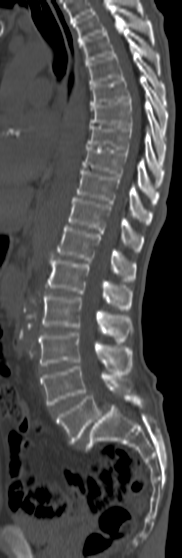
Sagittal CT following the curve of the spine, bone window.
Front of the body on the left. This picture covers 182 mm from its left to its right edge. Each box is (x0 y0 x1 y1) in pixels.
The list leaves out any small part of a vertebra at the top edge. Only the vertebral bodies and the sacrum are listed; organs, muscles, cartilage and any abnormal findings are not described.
Vertebral bodies, top to bottom:
T2: (65 0 88 17) (cut by the top edge)
T3: (75 15 102 35)
T4: (82 36 111 59)
T5: (89 57 121 83)
T6: (92 81 127 102)
T7: (94 102 132 125)
T8: (91 126 130 149)
T9: (84 150 126 173)
T10: (78 172 117 199)
T11: (69 198 109 228)
T12: (60 228 99 258)
L1: (49 261 88 290)
L2: (43 295 80 326)
L3: (41 333 79 362)
L4: (41 367 84 403)
L5: (59 396 98 439)
Sacrum and coccyx: (87 405 165 545)